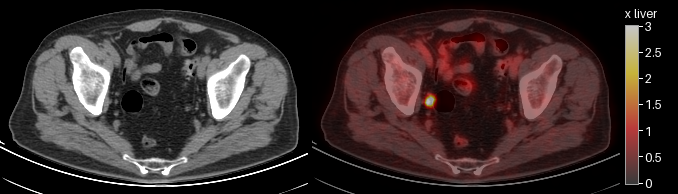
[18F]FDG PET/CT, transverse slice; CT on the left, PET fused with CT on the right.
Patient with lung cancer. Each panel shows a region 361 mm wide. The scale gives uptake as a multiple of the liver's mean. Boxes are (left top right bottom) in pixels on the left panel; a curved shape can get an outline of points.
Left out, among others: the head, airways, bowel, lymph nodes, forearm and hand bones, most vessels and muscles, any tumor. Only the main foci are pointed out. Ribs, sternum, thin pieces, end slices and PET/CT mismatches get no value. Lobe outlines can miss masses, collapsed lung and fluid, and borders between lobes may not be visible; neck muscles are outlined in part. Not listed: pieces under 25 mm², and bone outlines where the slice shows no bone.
Pelvic level.
| Structure | Location | Uptake |
|---|---|---|
| left external iliac artery | (202 56 209 64) | - |
| right external iliac artery | (104 43 113 52) | - |
| left external iliac vein | (197 62 205 78) | - |
| right external iliac vein | (110 50 119 65) | - |
| left gluteus maximus | (192 122 273 166) | about 0.3 x liver |
| right gluteus maximus | (38 115 123 165) | about 0.3 x liver |
| left gluteus medius | outline 270,68 275,68 283,79 283,89 274,115 269,119 251,121 228,130 227,125 256,101 | about 0.3 x liver |
| right gluteus medius | (34 64 61 115) | about 0.3 x liver |
| left gluteus minimus | outline 257,62 265,65 261,82 244,108 235,114 234,109 | about 0.2 x liver |
| right gluteus minimus | outline 56,56 62,60 67,80 81,107 73,106 67,101 55,80 52,62 | about 0.3 x liver |
| left iliopsoas muscle | (206 44 257 75) | about 0.3 x liver |
| right iliopsoas muscle | (63 37 110 69) | about 0.4 x liver |
| left iliac bone | (208 55 249 118) | about 0.5 x liver |
| right iliac bone | (69 47 108 114) | about 0.6 x liver |
| sacrum | (123 154 186 174) | about 0.3 x liver |
There is increased uptake outside the named organs at (113 96 122 105) (peak above the display maximum of 3 x liver).